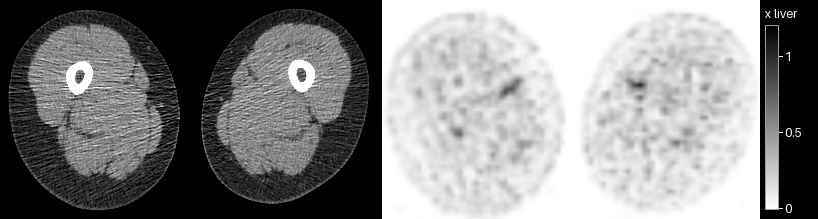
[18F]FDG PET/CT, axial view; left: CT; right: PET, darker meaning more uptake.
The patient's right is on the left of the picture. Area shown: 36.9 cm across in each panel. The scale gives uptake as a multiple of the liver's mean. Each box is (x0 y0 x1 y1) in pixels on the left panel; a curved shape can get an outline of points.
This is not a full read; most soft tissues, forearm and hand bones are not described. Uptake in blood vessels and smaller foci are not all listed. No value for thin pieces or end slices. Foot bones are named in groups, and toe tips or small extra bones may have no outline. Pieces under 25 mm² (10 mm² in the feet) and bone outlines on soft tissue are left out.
The slice passes through the thighs.
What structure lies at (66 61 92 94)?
Right femur, mean uptake 0.2 times the liver's.
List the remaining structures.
Left femur: (288 59 314 92); mean uptake 0.2 times the liver's